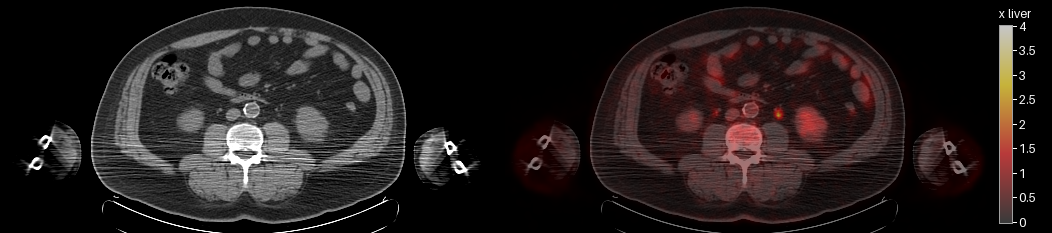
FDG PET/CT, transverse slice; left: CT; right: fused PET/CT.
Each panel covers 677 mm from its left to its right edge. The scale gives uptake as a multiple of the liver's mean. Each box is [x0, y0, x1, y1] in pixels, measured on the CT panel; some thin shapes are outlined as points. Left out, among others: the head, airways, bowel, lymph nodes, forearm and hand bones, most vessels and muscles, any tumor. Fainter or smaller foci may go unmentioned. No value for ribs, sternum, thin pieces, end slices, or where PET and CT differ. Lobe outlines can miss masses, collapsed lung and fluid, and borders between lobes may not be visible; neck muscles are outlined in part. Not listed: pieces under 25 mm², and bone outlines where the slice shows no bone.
The slice passes through the abdomen.
Left kidney [296, 106, 327, 138]: mean uptake 1.1 times the liver's. Right kidney: [178, 109, 203, 131]. The aorta is at [244, 103, 259, 117], mean uptake 0.7 times the liver's. Inferior vena cava at [226, 108, 239, 119]. The left deep back muscles are at [250, 162, 299, 200], mean uptake 0.3 times the liver's. Right deep back muscles, [191, 165, 241, 200], mean uptake 0.3 times the liver's. Left psoas [264, 123, 287, 151]: mean uptake 0.2 times the liver's. The right psoas is at [203, 125, 225, 154], mean uptake 0.3 times the liver's. Vertebra, [222, 124, 266, 182], mean uptake 1.0 times the liver's.